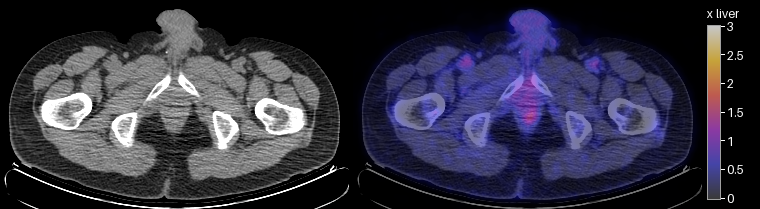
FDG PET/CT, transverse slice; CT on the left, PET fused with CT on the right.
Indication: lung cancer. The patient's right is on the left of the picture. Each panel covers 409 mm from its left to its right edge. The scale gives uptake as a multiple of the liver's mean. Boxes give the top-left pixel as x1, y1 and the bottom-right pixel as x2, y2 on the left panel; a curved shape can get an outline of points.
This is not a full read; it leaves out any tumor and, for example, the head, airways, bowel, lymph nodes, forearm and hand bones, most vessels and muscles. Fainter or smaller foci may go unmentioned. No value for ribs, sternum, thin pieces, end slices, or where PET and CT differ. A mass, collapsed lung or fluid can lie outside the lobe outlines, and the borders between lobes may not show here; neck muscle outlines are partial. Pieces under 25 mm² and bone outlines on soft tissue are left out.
Pelvic level.
Left gluteus maximus, x1=190 y1=139 x2=300 y2=179, mean uptake 0.3 times the liver's. The right gluteus maximus is at x1=48 y1=130 x2=154 y2=174, mean uptake 0.3 times the liver's. The left iliopsoas is at x1=252 y1=78 x2=267 y2=96, mean uptake 0.3 times the liver's. Right iliopsoas, x1=82 y1=72 x2=99 y2=92, mean uptake 0.4 times the liver's. Left ischium, x1=213 y1=111 x2=237 y2=148, mean uptake 0.5 times the liver's. The left pubic bone is at x1=178 y1=73 x2=198 y2=96. Right ischium x1=112 y1=112 x2=136 y2=146: mean uptake 0.4 times the liver's. Right pubic bone at outline 166,76 170,78 168,84 154,98 146,101 156,84. Left femur x1=255 y1=98 x2=303 y2=134: mean uptake 0.3 times the liver's. The right femur is at x1=42 y1=93 x2=91 y2=129, mean uptake 0.3 times the liver's.